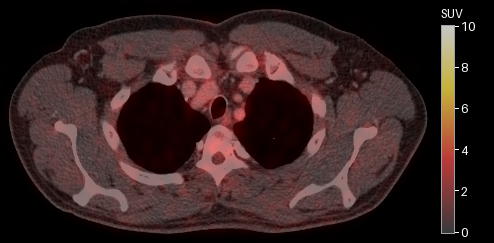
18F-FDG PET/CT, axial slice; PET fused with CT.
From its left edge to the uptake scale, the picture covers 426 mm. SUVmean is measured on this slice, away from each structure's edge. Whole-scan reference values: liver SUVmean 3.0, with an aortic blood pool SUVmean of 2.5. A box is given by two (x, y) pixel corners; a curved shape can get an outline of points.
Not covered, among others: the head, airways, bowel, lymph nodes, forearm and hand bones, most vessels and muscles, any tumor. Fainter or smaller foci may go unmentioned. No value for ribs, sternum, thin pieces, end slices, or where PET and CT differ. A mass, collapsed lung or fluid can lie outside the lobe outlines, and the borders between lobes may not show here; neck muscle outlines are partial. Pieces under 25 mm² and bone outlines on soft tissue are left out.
Thoracic level.
On this slice:
Left upper lobe: (235, 79)-(311, 166); SUVmean 0.5, well below the liver
Right upper lobe: (118, 83)-(208, 172); SUVmean 0.6, well below the liver
Left deep back muscles: (223, 171)-(259, 201); SUVmean 1.1
Right deep back muscles: (178, 171)-(213, 201); SUVmean 1.0
Left clavicle: (235, 51)-(258, 71); SUVmean 1.9
Right clavicle: (184, 55)-(210, 77); SUVmean 1.7
Left scapula: outline (362, 127) (374, 127) (376, 134) (360, 145) (348, 169) (347, 185) (354, 197) (353, 202) (346, 206) (341, 191) (331, 185) (300, 198) (291, 206) (292, 199) (305, 187) (310, 184) (323, 186) (340, 172) (351, 157) (354, 132); SUVmean 1.1
Right scapula: outline (58, 121) (76, 128) (75, 147) (81, 165) (96, 184) (106, 189) (118, 189) (124, 195) (127, 203) (124, 209) (116, 198) (100, 193) (85, 204) (74, 199) (84, 186) (84, 177) (75, 161) (70, 138) (55, 128); SUVmean 0.9
Sternum: (230, 47)-(244, 59)
Vertebrae (parts of two levels): (209, 125)-(233, 138) and (197, 137)-(248, 183); SUVmean 1.9
Right ribs: (154, 65)-(176, 84) and (111, 90)-(128, 109) and (104, 123)-(117, 149) and outline (121, 163) (134, 170) (158, 176) (178, 174) (181, 180) (159, 184) (144, 183) (129, 175)
Left ribs: (266, 56)-(293, 84) and (312, 97)-(325, 116) and (308, 131)-(324, 156) and (234, 142)-(249, 157)